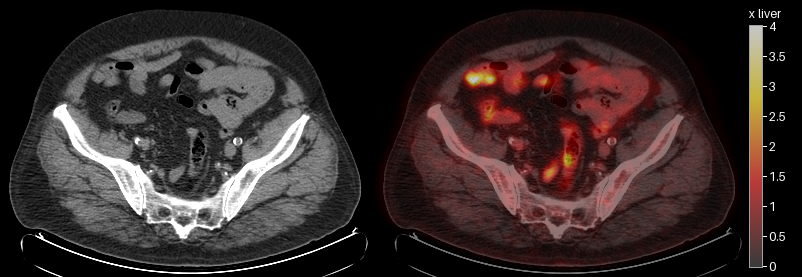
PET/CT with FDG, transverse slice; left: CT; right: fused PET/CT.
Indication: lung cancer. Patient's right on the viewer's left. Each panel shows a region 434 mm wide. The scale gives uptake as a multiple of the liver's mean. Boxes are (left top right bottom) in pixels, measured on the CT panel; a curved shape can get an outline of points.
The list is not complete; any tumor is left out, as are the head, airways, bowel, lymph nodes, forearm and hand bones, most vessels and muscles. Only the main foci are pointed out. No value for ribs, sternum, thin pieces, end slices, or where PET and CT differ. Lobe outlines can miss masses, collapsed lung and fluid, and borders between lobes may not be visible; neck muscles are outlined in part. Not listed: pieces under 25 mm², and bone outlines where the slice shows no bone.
Pelvic level.
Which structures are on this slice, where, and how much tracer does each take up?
Left iliac artery at (233 137 241 145). Right iliac artery at (135 137 140 144). Left iliac vein at (224 142 236 157). Right iliac vein: (139 139 149 149). The left deep back muscles are at (193 230 206 240). The right deep back muscles are at (155 224 175 239), mean uptake 0.3 times the liver's. Left gluteus maximus, (220 198 319 245), mean uptake 0.2 times the liver's. Right gluteus maximus (63 195 145 243): mean uptake 0.3 times the liver's. Left gluteus medius, (254 135 333 201), mean uptake 0.3 times the liver's. Right gluteus medius (38 136 120 199): mean uptake 0.4 times the liver's. The left gluteus minimus is at outline 307,123 314,123 319,131 311,145 294,162 269,173 271,168 293,151, mean uptake 0.3 times the liver's. Right gluteus minimus: outline 54,122 62,127 68,141 93,163 79,159 61,144 52,126. Left iliopsoas, (242 108 300 161), mean uptake 0.3 times the liver's. Right iliopsoas, (75 114 130 158), mean uptake 0.4 times the liver's. Left ilium outline 304,115 308,118 292,151 258,178 240,208 228,219 225,203 236,175 248,163 269,153: mean uptake 0.6 times the liver's. The right ilium is at outline 61,105 65,105 68,115 91,147 134,167 142,195 139,213 127,201 112,172 73,145 65,126 54,116 55,109, mean uptake 0.7 times the liver's. The sacrum is at outline 136,170 140,170 149,179 157,193 194,202 214,197 221,186 231,179 224,199 224,216 219,226 211,229 194,226 186,237 180,237 169,222 148,222, mean uptake 0.5 times the liver's.
There is increased uptake outside the named organs at (92 72 121 85), (172 168 179 176), (112 109 117 119) and (168 79 173 83) (highest among them: peak over 4 x liver, where the scale ends). Uptake is also increased at (189 153 198 166) (peak uptake 2.9 times the liver's mean).